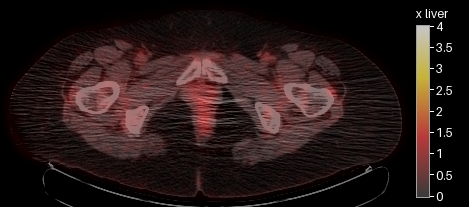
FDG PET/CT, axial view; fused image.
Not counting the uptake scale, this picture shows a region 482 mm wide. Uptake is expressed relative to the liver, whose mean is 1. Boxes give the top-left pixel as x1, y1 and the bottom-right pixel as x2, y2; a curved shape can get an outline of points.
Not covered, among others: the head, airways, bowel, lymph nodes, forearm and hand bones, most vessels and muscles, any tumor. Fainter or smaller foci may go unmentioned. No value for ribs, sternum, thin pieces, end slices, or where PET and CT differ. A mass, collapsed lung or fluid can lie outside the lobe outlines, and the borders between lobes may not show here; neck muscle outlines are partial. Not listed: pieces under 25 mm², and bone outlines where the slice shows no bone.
Pelvis.
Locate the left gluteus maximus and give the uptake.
At x1=235 y1=122 x2=327 y2=163; mean uptake 0.2 times the liver's.
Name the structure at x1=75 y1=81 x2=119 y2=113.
Right femur, mean uptake 0.5 times the liver's.
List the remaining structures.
Right iliopsoas: x1=108 y1=60 x2=130 y2=80; mean uptake 0.4 times the liver's
Right ischium: x1=125 y1=105 x2=148 y2=134; mean uptake 0.6 times the liver's
Left iliopsoas: x1=277 y1=59 x2=302 y2=78; mean uptake 0.4 times the liver's
Left femur: x1=284 y1=82 x2=333 y2=116; mean uptake 0.4 times the liver's
Left pubic bone: x1=202 y1=57 x2=226 y2=82; mean uptake 0.5 times the liver's
Right gluteus maximus: x1=67 y1=114 x2=164 y2=156; mean uptake 0.3 times the liver's
Left ischium: x1=255 y1=102 x2=279 y2=133; mean uptake 0.5 times the liver's
Right pubic bone: x1=176 y1=59 x2=200 y2=84; mean uptake 0.5 times the liver's